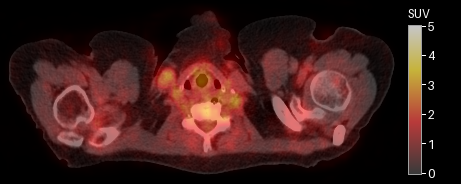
PET/CT with FDG, axial view; PET fused with CT.
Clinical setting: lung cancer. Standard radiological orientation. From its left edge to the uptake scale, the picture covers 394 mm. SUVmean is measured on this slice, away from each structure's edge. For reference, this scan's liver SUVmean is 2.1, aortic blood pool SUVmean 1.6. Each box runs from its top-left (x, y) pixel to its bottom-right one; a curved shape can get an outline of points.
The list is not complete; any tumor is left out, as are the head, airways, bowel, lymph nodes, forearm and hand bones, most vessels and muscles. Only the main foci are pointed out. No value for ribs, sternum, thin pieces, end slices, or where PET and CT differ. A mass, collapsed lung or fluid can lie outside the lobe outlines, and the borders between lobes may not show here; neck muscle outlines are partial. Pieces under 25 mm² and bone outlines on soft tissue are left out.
Level of the middle cervical spine.
[{"structure": "left deep back muscles (part)", "location": "(216, 133) to (239, 152)", "uptake": "SUVmean 1.4"}, {"structure": "right deep back muscles (part)", "location": "(174, 133) to (198, 150)", "uptake": "SUVmean 1.4"}, {"structure": "left clavicle", "location": "(273, 98) to (304, 131)", "uptake": "SUVmean 1.2"}, {"structure": "right clavicle", "location": "(90, 128) to (118, 145)", "uptake": "SUVmean 1.1"}, {"structure": "left humerus", "location": "(310, 70) to (352, 112)", "uptake": "SUVmean 0.8"}, {"structure": "right humerus", "location": "(53, 85) to (93, 128)", "uptake": "SUVmean 0.9"}, {"structure": "left scapula", "location": "(291, 98) to (327, 123) and (333, 125) to (345, 144)", "uptake": "SUVmean 1.2"}, {"structure": "right scapula", "location": "(59, 128) to (82, 145)", "uptake": "SUVmean 0.8"}, {"structure": "cervical vertebrae (parts of two levels)", "location": "(193, 102) to (218, 113) and outline (219, 103) (218, 115) (229, 116) (229, 125) (210, 137) (210, 149) (205, 152) (204, 136) (184, 127) (182, 120) (192, 119) (199, 130) (209, 133) (216, 127) (217, 120) (194, 118) (191, 108) (206, 114)"}]